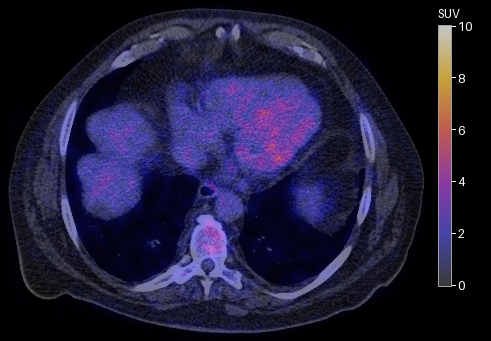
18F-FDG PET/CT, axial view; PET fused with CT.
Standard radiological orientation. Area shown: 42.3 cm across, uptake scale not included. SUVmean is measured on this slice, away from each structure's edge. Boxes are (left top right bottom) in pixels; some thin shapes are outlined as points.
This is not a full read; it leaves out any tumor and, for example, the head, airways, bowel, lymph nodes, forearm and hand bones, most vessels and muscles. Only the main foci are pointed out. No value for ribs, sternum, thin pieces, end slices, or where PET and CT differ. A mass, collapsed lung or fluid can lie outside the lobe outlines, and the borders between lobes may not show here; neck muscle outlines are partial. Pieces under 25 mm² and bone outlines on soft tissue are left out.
Lower chest and upper abdomen.
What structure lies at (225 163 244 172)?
Left atrium.
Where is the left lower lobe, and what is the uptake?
At (239 178 357 285) and (361 169 363 185); SUVmean 0.6, well below the liver.
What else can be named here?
Right middle lobe: outline 130,64 132,68 118,81 107,105 84,117 76,117 85,96 101,79
Right ribs: (111 58 117 68) and (61 103 75 157) and (62 199 78 249) and outline 186,255 189,256 189,261 166,285 153,289 136,288 163,275
Liver: (78 107 154 209); SUVmean 2.1
Right ventricle: (205 75 306 128); SUVmean 2.1, similar to the liver
Vertebrae (parts of two levels): (176 222 240 288) and (202 280 211 292); SUVmean 2.7
Right deep back muscles: (156 280 200 300); SUVmean 0.9
Left deep back muscles: (212 281 257 305); SUVmean 0.9
Myocardium: outline 304,93 317,101 323,113 317,134 277,174 267,177 253,174 248,167 260,166 280,155 312,125 315,112 307,105 279,109 244,136 237,152 232,146 233,130 273,99; SUVmean 3.1, above the liver
Aorta: (215 192 243 222); SUVmean 2.1, similar to the liver
Left ventricle: (238 106 314 166); SUVmean 3.0, above the liver
Spleen: (299 187 318 217)
Inferior vena cava: (173 150 206 168)
Left ribs: (361 115 374 162) and (358 189 369 225) and outline 349,247 343,262 314,288 287,299 270,294 292,293 303,289
Right atrium: (168 101 221 165); SUVmean 2.0, similar to the liver
Right lower lobe: outline 76,118 84,118 84,134 94,147 75,161 82,216 103,223 128,215 143,198 146,178 191,176 197,183 191,204 183,216 174,254 164,267 144,278 126,280 108,272 96,262 81,239 67,191 68,143; SUVmean 0.6, well below the liver